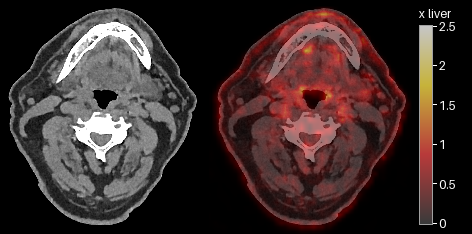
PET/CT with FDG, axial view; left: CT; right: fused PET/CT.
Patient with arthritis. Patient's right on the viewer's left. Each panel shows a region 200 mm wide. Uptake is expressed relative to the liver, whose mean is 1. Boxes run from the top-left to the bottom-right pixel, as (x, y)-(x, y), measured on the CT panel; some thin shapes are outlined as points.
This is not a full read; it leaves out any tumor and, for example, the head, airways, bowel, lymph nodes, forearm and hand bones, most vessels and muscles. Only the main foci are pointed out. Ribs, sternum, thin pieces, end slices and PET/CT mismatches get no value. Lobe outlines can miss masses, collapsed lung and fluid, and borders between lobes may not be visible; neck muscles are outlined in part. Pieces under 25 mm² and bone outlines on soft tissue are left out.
Level of the upper cervical spine.
The cervical vertebra is at (71, 113)-(131, 161), mean uptake 0.4 times the liver's.